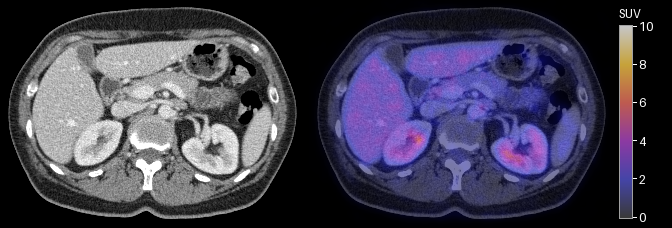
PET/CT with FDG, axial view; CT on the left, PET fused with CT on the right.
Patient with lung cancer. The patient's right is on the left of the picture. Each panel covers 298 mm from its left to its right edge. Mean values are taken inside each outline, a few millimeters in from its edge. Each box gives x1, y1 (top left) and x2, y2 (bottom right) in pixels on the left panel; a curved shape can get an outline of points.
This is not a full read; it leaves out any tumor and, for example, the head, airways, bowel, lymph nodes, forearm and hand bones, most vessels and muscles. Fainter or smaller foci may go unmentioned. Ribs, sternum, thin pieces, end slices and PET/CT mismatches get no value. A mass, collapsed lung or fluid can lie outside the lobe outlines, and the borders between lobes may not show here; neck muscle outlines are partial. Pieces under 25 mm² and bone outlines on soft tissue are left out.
Abdominal level.
The gallbladder is at x1=76 y1=45 x2=94 y2=69, SUVmean 0.7, well below the liver. Left kidney x1=182 y1=124 x2=238 y2=173: SUVmean 3.4, above the liver. The right kidney is at x1=75 y1=120 x2=121 y2=164, SUVmean 3.3, above the liver. Liver, x1=33 y1=47 x2=103 y2=163 and x1=93 y1=39 x2=198 y2=78, SUVmean 2.7. The pancreas is at x1=124 y1=71 x2=197 y2=95, SUVmean 2.0, below the liver. Spleen x1=242 y1=108 x2=271 y2=166: SUVmean 1.6, below the liver. Stomach, x1=179 y1=40 x2=227 y2=79, SUVmean 0.9, well below the liver. The aorta is at x1=158 y1=105 x2=172 y2=118. Inferior vena cava x1=112 y1=100 x2=140 y2=116: SUVmean 1.8, below the liver. The portal and splenic vein is at x1=132 y1=85 x2=155 y2=98 and x1=161 y1=82 x2=184 y2=96. Left deep back muscles x1=155 y1=167 x2=207 y2=203: SUVmean 0.7. The right deep back muscles are at x1=82 y1=167 x2=141 y2=198, SUVmean 0.8. The left psoas is at x1=173 y1=144 x2=177 y2=152. Right psoas at x1=122 y1=140 x2=127 y2=150. Vertebra: x1=132 y1=139 x2=163 y2=149 and x1=136 y1=160 x2=160 y2=189. The right ribs are at x1=27 y1=85 x2=35 y2=95 and x1=27 y1=119 x2=30 y2=135 and x1=50 y1=164 x2=63 y2=173 and x1=88 y1=170 x2=101 y2=176. Left ribs: x1=270 y1=88 x2=277 y2=101 and x1=272 y1=124 x2=275 y2=138 and x1=235 y1=170 x2=249 y2=179 and x1=196 y1=174 x2=209 y2=181.
On PET there is increased uptake at x1=193 y1=149 x2=213 y2=163, in or next to the left kidney (peak SUV 5.2 in this picture). On PET there is increased uptake at x1=101 y1=133 x2=114 y2=145, in or next to the right kidney (peak SUV 5.7 in this picture).